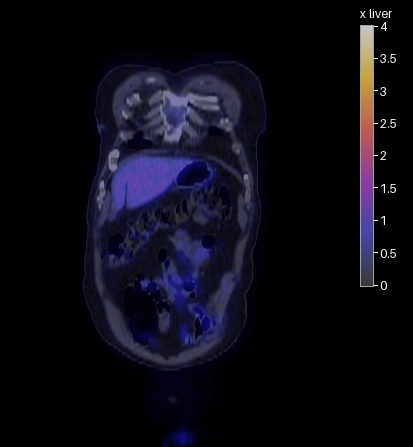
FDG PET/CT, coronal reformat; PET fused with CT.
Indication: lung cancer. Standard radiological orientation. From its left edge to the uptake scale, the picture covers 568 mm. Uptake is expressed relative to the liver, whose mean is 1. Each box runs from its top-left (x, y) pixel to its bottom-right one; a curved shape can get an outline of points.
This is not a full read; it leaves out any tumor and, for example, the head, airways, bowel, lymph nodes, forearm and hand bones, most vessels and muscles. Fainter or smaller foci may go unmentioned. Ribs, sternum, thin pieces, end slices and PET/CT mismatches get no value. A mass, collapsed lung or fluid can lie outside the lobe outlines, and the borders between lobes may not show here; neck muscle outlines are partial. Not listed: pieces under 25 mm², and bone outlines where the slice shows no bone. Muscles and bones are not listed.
The plane lies in the front part of the trunk.
Structures:
- Gallbladder: (109, 213) to (114, 218)
- Liver: (111, 156) to (190, 212); here 0.9 times the whole liver's mean
- Right middle lobe: (131, 141) to (144, 146)
- Left upper lobe: (213, 128) to (216, 130)
- Stomach: (175, 163) to (212, 190); mean uptake 0.3 times the liver's